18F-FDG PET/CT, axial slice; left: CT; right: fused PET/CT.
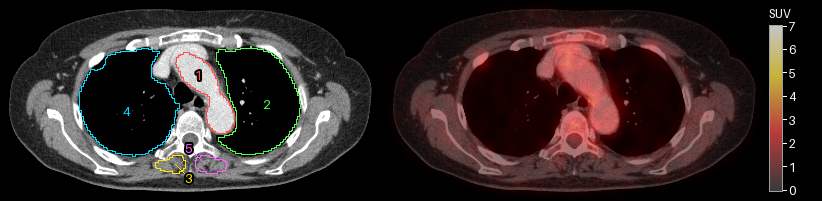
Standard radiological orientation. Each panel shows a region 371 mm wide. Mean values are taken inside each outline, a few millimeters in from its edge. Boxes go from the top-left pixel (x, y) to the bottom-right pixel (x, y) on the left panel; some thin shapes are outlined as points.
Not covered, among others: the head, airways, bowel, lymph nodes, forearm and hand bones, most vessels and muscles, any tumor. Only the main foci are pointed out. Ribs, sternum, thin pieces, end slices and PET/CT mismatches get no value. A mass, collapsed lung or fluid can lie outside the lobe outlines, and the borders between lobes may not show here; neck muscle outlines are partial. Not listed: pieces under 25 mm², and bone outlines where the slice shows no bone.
Thoracic level.
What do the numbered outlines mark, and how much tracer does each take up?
1: aorta, SUVmean 1.9
2: left upper lobe, SUVmean 0.5
3: right deep back muscles, SUVmean 0.9
4: right upper lobe, SUVmean 0.4
5: left deep back muscles, SUVmean 0.6
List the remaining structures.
Left scapula: outline (323, 111) (328, 111) (329, 117) (318, 125) (317, 133) (308, 145) (285, 161) (280, 173) (268, 172) (277, 168) (284, 160) (305, 145) (314, 134) (316, 120)
Right scapula: outline (48, 109) (60, 114) (66, 134) (80, 150) (100, 166) (114, 171) (96, 172) (95, 164) (68, 141) (60, 122) (48, 115)
Sternum: (159, 29) to (221, 43)
Vertebra: outline (190, 111) (202, 120) (203, 141) (219, 153) (213, 156) (203, 150) (189, 156) (182, 151) (173, 151) (168, 158) (160, 158) (161, 151) (178, 137) (178, 120)
Right ribs: (126, 40) to (138, 50) and (90, 52) to (103, 65) and (73, 103) to (80, 127) and (169, 130) to (175, 143) and (93, 146) to (128, 164) and (155, 150) to (162, 156)
Left ribs: (260, 45) to (280, 57) and (298, 85) to (306, 110) and (289, 128) to (300, 144) and (206, 131) to (209, 140) and (242, 159) to (266, 164)